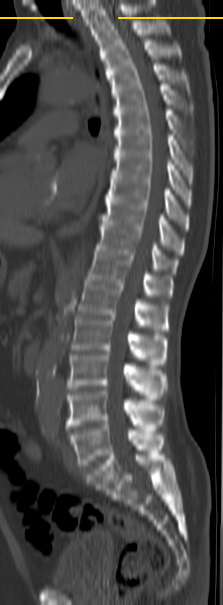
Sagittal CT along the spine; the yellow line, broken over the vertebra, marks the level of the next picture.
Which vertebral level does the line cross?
The line runs through the body of T1.
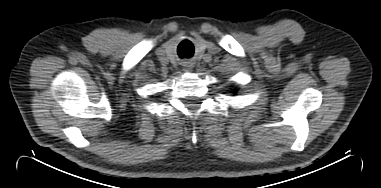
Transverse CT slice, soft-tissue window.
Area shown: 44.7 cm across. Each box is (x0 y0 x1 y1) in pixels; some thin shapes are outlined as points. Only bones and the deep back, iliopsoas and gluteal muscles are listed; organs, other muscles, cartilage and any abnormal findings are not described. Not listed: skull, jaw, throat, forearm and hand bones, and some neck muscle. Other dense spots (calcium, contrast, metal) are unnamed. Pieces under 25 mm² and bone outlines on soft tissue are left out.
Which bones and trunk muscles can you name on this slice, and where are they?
Labeled structures:
- Part of C7: (182 73 195 77)
- T1 vertebra: (170 77 206 114)
- Part of T2: (202 99 226 114) and (157 105 172 116)
- Left 1st rib: (232 71 250 84)
- Left 2nd rib: (215 95 256 107)
- Right 1st rib: (136 82 173 96)
- Right 2nd rib: (145 103 159 112)
- Left clavicle: (221 36 244 56)
- Right clavicle: (123 42 150 69)
- Right humerus: (51 71 87 111)
- Left scapula: (281 88 321 150)
- Right scapula: (66 94 110 118) and (63 127 87 146)
- Left deep back muscles: (199 113 224 142)
- Right deep back muscles: (160 112 187 139)